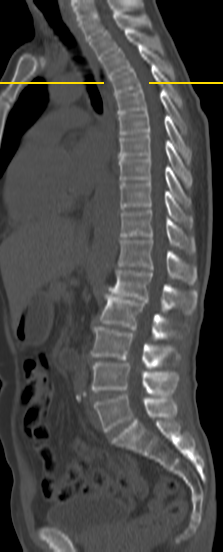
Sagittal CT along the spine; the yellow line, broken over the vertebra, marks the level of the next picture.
The line runs through the body of T5.
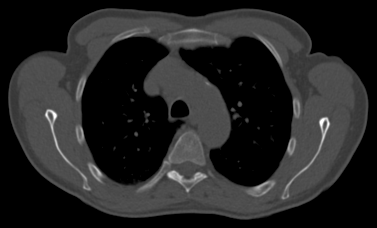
Axial CT, bone window.
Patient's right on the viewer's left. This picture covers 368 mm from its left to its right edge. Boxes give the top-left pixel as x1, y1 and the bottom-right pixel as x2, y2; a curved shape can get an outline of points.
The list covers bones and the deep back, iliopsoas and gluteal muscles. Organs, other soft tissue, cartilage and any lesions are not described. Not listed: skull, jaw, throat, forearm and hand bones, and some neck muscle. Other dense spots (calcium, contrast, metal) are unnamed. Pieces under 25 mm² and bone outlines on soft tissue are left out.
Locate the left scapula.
Outline 322,117 327,117 329,127 320,150 311,164 291,182 288,187 288,196 282,198 287,183 311,160 318,148 321,139 319,120.
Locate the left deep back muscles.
At x1=193 y1=181 x2=223 y2=200.
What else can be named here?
Left 2nd rib: x1=258 y1=36 x2=282 y2=67
Right 2nd rib: x1=110 y1=28 x2=142 y2=44
Right scapula: outline 47,109 53,110 57,115 53,128 60,150 86,176 89,189 83,187 81,175 57,150 45,117
Right 3rd rib: x1=76 y1=76 x2=85 y2=100
Left 3rd rib: x1=293 y1=99 x2=299 y2=117
Part of T6: x1=170 y1=170 x2=179 y2=174
Left 5th rib: x1=246 y1=181 x2=274 y2=195
Sternum: x1=165 y1=28 x2=218 y2=43
T5 vertebra: x1=169 y1=131 x2=205 y2=164 and x1=167 y1=173 x2=206 y2=191
Left 4th rib: x1=287 y1=138 x2=294 y2=155
Right 6th rib: x1=136 y1=159 x2=170 y2=192
Right 4th rib: x1=76 y1=125 x2=83 y2=144
Right deep back muscles: x1=155 y1=182 x2=183 y2=200
Right 5th rib: x1=89 y1=164 x2=103 y2=183